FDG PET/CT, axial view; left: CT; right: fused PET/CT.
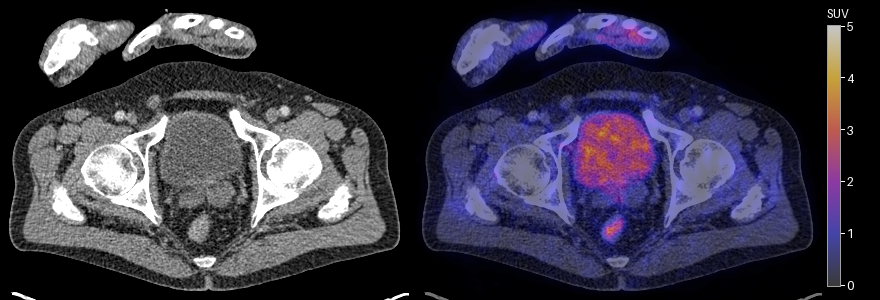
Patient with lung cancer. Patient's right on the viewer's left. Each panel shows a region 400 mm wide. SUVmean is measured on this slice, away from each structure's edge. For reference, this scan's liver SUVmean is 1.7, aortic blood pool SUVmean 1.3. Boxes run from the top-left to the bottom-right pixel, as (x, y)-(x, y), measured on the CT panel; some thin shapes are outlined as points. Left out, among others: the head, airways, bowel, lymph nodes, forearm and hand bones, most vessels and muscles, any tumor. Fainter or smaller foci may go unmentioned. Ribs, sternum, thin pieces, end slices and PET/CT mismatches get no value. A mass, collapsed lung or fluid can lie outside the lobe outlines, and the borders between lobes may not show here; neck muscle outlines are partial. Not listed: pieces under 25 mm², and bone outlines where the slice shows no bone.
The slice passes through the pelvis.
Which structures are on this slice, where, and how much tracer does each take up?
Urinary bladder (161, 112)-(241, 177): peak SUV 3.7 in this picture. Left femoral artery at (280, 105)-(289, 116). Right femoral artery at (114, 111)-(124, 119). Left femoral vein at (265, 108)-(279, 121). The right femoral vein is at (125, 113)-(136, 124). Left gluteus maximus, outline (365, 207) (373, 208) (380, 224) (370, 238) (305, 250) (249, 272) (225, 272) (225, 262) (251, 240) (268, 234) (340, 224), SUVmean 0.4. Right gluteus maximus, outline (40, 214) (73, 227) (146, 237) (178, 257) (183, 262) (184, 272) (168, 275) (109, 250) (36, 239) (31, 235) (31, 224), SUVmean 0.4. Right gluteus medius at (36, 170)-(53, 206). Left iliopsoas, (284, 111)-(326, 139), SUVmean 0.6. Right iliopsoas, (80, 117)-(116, 136), SUVmean 0.6. Left hip bone around the acetabulum outline (231, 110) (238, 111) (239, 116) (253, 127) (278, 136) (278, 141) (264, 151) (264, 166) (267, 163) (276, 182) (296, 193) (290, 201) (268, 209) (255, 226) (251, 219) (259, 198) (256, 154) (253, 145) (237, 135) (228, 116): SUVmean 0.7. Right hip bone around the acetabulum, outline (164, 116) (167, 117) (166, 129) (150, 148) (147, 162) (150, 202) (158, 216) (158, 221) (153, 223) (141, 210) (117, 204) (110, 196) (130, 187) (139, 166) (136, 154) (131, 152) (131, 156) (119, 146) (120, 142) (131, 134) (149, 130), SUVmean 0.8. Coccyx or lowest sacrum: (194, 257)-(215, 266). Left femur (267, 139)-(322, 192) and (319, 183)-(350, 219): SUVmean 0.4. The right femur is at (80, 143)-(136, 198) and (52, 185)-(82, 220), SUVmean 0.4.